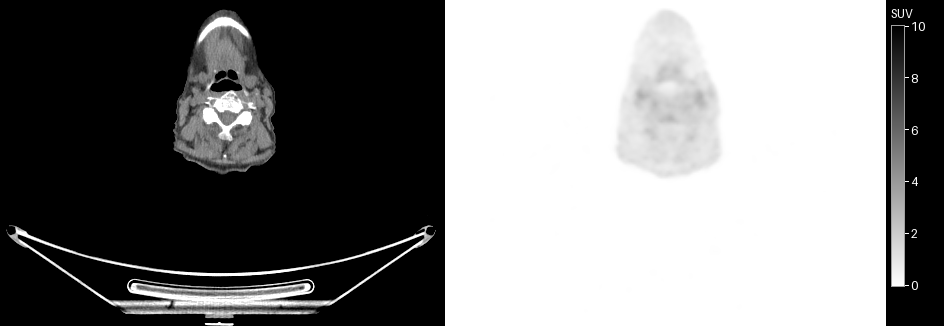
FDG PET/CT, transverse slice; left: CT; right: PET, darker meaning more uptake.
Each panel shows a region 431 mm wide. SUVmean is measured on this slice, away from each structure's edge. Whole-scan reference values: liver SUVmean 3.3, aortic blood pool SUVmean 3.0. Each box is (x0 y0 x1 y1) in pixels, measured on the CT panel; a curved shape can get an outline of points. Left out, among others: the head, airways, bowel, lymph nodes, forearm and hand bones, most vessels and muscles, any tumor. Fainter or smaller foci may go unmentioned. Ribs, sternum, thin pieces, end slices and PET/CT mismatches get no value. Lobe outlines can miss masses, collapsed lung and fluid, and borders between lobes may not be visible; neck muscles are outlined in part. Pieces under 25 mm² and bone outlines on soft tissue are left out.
Level of the middle cervical spine.
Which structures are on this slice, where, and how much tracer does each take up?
Anatomy and uptake:
Cervical vertebrae (parts of two levels): (208 91 242 111) and (247 102 253 108) and (204 108 220 124) and (220 112 250 127) and (237 119 250 123) and (219 128 230 139); SUVmean about 1.8